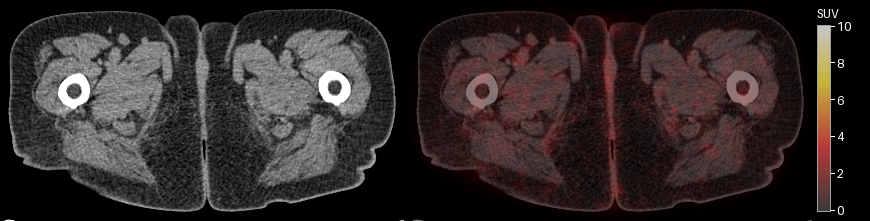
PET/CT with FDG, axial slice; CT on the left, PET fused with CT on the right.
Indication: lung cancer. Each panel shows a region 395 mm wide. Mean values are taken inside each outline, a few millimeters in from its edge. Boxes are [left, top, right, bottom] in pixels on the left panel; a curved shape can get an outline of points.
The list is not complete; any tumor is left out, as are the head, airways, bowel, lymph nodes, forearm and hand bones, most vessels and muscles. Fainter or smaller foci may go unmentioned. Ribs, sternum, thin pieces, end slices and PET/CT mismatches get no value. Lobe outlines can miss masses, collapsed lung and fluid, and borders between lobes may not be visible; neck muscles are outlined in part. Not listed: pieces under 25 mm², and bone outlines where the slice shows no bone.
Level of the upper thighs, below the pelvic bones.
Structures:
Left gluteus maximus: [269, 117, 334, 179]; mean SUV 0.7
Right gluteus maximus: [63, 122, 148, 178]; mean SUV 0.7
Left femur: [319, 71, 350, 105]; mean SUV 1.0
Right femur: [58, 73, 89, 108]; mean SUV 0.9